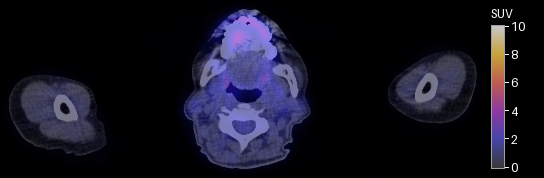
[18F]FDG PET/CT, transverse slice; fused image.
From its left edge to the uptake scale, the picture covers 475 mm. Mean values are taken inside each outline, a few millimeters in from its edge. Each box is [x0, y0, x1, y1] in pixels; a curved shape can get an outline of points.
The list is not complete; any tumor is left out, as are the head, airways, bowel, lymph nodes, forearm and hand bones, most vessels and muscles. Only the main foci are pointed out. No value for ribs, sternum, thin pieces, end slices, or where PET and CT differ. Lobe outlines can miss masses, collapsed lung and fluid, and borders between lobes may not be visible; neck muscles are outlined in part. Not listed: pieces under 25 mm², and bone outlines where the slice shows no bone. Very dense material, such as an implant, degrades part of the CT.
Level of the upper cervical spine.
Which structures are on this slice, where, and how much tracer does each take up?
On this slice:
- Left humerus: [415, 73, 437, 102]; SUVmean 0.3
- Right humerus: [54, 94, 77, 121]; SUVmean 0.4
- Cervical vertebrae (parts of two levels): [240, 104, 248, 108] and [220, 107, 266, 149]
Focal uptake at the level of the upper neck, over 4 cm in front of the spine, near the midline, at [231, 30, 247, 46]: peak SUV 3.6 in this picture. There is a focus of increased uptake at the level of the upper neck, over 4 cm in front of the spine (peak SUV 3.3 in this picture), at [234, 16, 269, 39]. There is a focus of increased uptake at the level of the upper neck, left of the midline, in front of the spine (peak SUV 2.9 in this picture), at [262, 75, 268, 82]. Focal uptake at the level of the upper neck, right of the midline, in front of the spine, at [225, 78, 231, 87]: peak SUV 2.7 in this picture.